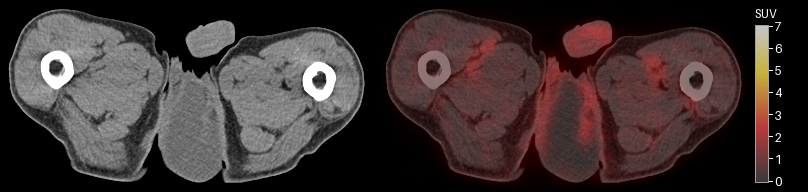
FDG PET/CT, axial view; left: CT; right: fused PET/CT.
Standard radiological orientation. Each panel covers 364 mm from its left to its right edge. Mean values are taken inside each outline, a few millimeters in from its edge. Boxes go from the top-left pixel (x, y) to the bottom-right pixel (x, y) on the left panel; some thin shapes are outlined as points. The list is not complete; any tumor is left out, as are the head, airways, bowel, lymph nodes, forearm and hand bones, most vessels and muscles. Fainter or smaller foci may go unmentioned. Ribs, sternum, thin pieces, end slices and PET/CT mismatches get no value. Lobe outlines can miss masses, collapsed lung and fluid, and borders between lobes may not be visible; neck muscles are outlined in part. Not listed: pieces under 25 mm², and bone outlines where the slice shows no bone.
Level of the upper thighs, below the pelvic bones.
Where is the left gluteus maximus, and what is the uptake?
Outline (307, 116) (316, 119) (311, 134) (282, 159) (261, 162) (263, 156); mean SUV 0.5.
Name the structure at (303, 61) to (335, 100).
Left femur, mean SUV 0.4.
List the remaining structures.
Right gluteus maximus: (61, 106) to (120, 162); mean SUV 0.5
Right femur: (41, 50) to (73, 88); mean SUV 0.5